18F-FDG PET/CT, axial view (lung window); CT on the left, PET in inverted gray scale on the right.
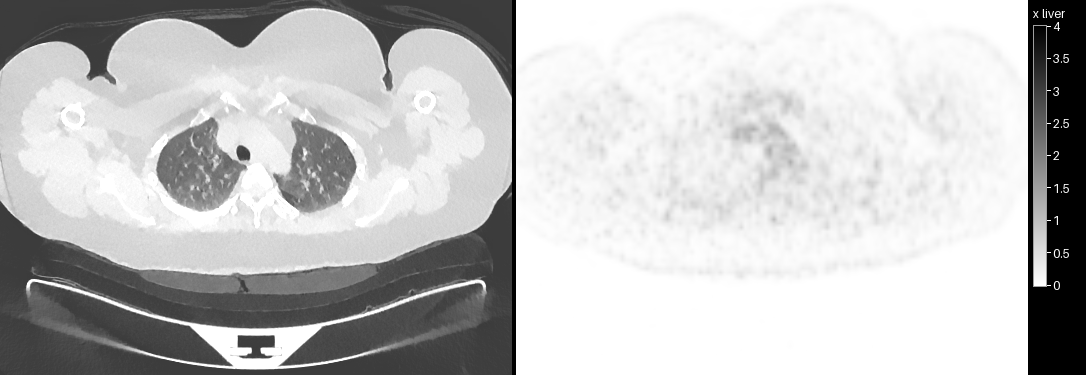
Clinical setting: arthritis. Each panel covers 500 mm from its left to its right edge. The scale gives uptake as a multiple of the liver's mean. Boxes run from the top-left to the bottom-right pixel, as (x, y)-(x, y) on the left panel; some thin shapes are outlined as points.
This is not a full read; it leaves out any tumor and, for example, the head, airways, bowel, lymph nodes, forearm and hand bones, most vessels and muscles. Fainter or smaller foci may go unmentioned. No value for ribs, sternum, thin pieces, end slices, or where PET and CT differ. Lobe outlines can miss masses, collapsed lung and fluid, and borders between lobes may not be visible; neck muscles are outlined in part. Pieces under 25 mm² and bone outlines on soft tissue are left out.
Chest.
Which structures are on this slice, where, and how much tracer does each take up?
Left lower lobe at outline (279, 188) (314, 203) (323, 210) (312, 213) (299, 210) (282, 196). Left upper lobe (275, 117)-(357, 208): mean uptake 0.3 times the liver's. Right upper lobe, (156, 116)-(244, 213), mean uptake 0.3 times the liver's. Aorta (242, 125)-(289, 173): mean uptake 0.8 times the liver's. Left deep back muscles, (261, 208)-(288, 230), mean uptake 0.3 times the liver's. Right deep back muscles, (226, 208)-(253, 228), mean uptake 0.2 times the liver's. Left humerus, (414, 90)-(435, 112), mean uptake 0.4 times the liver's. Right humerus (61, 103)-(83, 129): mean uptake 0.3 times the liver's. The left scapula is at outline (401, 179) (407, 180) (407, 187) (396, 191) (390, 197) (380, 215) (364, 225) (356, 224) (358, 220) (377, 214) (387, 202) (394, 185). Right scapula at outline (103, 179) (111, 180) (123, 204) (130, 211) (138, 216) (152, 217) (154, 224) (146, 224) (130, 215) (119, 199) (101, 188) (100, 183). Sternum at (225, 92)-(282, 106). Vertebrae (parts of two levels), (241, 165)-(272, 187) and (241, 194)-(251, 199) and (261, 194)-(286, 218) and (241, 199)-(266, 228) and (232, 206)-(238, 213), mean uptake 0.7 times the liver's. Right ribs at (191, 109)-(208, 123) and (151, 134)-(166, 156) and (147, 172)-(156, 185) and outline (239, 190) (238, 197) (228, 211) (202, 222) (175, 213) (164, 205) (160, 196) (179, 204) (191, 214) (202, 214) (219, 208). The left ribs are at (300, 109)-(314, 122) and (341, 132)-(354, 146) and (357, 164)-(364, 179) and (343, 186)-(357, 205) and (272, 188)-(297, 214).